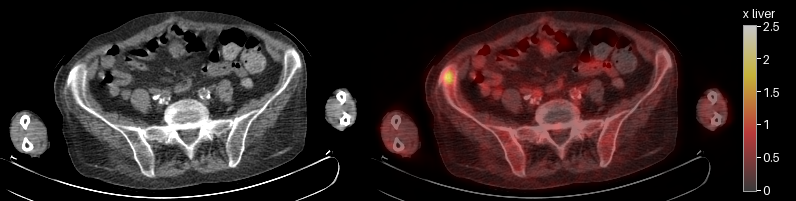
PET/CT with FDG, axial slice; CT on the left, PET fused with CT on the right.
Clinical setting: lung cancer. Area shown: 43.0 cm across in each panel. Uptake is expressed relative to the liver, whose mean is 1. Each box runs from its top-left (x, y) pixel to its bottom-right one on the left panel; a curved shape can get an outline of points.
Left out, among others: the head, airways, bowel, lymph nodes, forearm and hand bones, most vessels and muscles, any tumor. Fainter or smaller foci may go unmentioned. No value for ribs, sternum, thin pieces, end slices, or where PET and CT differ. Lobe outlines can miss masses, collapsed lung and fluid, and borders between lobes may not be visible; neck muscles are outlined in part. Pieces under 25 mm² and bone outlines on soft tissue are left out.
Pelvis.
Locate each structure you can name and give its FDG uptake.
Structures:
Left iliac artery: (198, 88) to (210, 98)
Right iliac artery: (151, 88) to (165, 98)
Left iliac vein: (192, 93) to (208, 103)
Right iliac vein: (159, 95) to (166, 104)
Left deep back muscles: (196, 146) to (225, 171); mean uptake 0.3 times the liver's
Right deep back muscles: (156, 148) to (186, 175); mean uptake 0.3 times the liver's
Right gluteus maximus: (109, 155) to (135, 176); mean uptake 0.3 times the liver's
Left gluteus medius: outline (296, 76) (297, 89) (273, 126) (261, 140) (250, 143) (248, 137) (254, 123); mean uptake 0.3 times the liver's
Right gluteus medius: outline (72, 107) (118, 134) (127, 143) (131, 153) (124, 155) (96, 137) (78, 119); mean uptake 0.3 times the liver's
Left iliacus: outline (281, 72) (281, 83) (264, 103) (247, 112) (238, 113) (243, 105) (270, 91) (277, 83)
Left psoas: (214, 81) to (232, 101); mean uptake 0.3 times the liver's
Right psoas: (131, 90) to (150, 110); mean uptake 0.4 times the liver's
Right iliacus: (104, 113) to (132, 123)
Left ilium: outline (290, 49) (295, 51) (299, 66) (287, 86) (250, 122) (240, 159) (233, 167) (230, 166) (226, 144) (234, 120) (260, 109) (280, 89) (285, 74) (284, 58); mean uptake 0.6 times the liver's
Right ilium: outline (80, 64) (85, 69) (84, 95) (88, 104) (113, 123) (141, 129) (153, 154) (153, 176) (147, 176) (141, 171) (130, 144) (121, 132) (76, 102) (68, 86) (68, 78) (70, 72); mean uptake 0.7 times the liver's
Sacrum: outline (204, 116) (212, 121) (230, 119) (233, 123) (219, 134) (201, 138) (194, 146) (191, 157) (182, 144) (173, 140) (165, 143) (155, 138) (146, 138) (142, 132) (148, 127) (165, 126) (168, 119) (183, 124) (196, 122); mean uptake 0.5 times the liver's
Vertebra: (165, 100) to (207, 119)